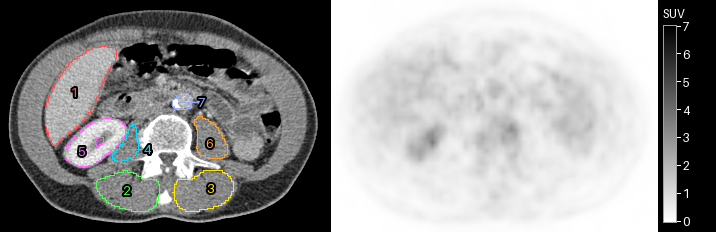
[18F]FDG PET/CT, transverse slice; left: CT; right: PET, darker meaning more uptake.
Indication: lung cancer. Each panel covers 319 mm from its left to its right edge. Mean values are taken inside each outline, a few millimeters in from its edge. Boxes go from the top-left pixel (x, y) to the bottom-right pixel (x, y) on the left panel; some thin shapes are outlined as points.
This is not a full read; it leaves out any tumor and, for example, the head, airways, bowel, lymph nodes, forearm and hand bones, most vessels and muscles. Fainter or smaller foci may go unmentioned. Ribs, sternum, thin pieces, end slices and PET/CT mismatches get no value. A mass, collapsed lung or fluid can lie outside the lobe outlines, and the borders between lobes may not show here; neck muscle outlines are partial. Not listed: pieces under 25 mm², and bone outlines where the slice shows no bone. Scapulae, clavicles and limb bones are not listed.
The slice passes through the abdomen.
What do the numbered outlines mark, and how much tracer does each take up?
1: liver, SUVmean 1.3
2: right deep back muscles, SUVmean 0.5
3: left deep back muscles, SUVmean 0.5
4: right psoas, SUVmean 0.7
5: right kidney, SUVmean 1.6, above the liver
6: left psoas, SUVmean 0.6
7: aorta, SUVmean 1.3, similar to the liver
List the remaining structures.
Inferior vena cava: (137, 101) to (158, 117); SUVmean 1.4, similar to the liver
Vertebrae (parts of two levels): (140, 115) to (219, 177) and (150, 164) to (160, 174) and (177, 169) to (182, 176) and (158, 194) to (169, 203); SUVmean 1.7